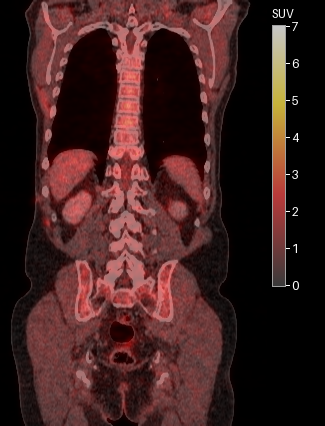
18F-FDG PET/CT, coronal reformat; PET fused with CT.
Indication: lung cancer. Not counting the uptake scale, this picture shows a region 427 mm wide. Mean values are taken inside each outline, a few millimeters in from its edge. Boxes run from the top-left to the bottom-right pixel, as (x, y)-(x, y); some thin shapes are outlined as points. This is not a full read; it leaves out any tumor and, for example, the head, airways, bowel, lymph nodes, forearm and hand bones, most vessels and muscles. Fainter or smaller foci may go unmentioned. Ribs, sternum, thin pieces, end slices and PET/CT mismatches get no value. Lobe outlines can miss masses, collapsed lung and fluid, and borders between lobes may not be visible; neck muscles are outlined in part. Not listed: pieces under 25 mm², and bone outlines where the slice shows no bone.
The plane lies in the back part of the trunk.
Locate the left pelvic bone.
At (153, 351)-(158, 363).
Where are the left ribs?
At (150, 23)-(164, 29) and (175, 28)-(188, 38) and (141, 39)-(146, 46) and (189, 45)-(197, 53) and (141, 53)-(143, 59) and (196, 60)-(201, 67) and (199, 75)-(204, 83) and (201, 92)-(206, 102) and (202, 113)-(207, 123) and (205, 135)-(209, 144) and (139, 145)-(143, 157) and (205, 161)-(209, 172) and (141, 169)-(147, 179) and (203, 188)-(209, 198) and (196, 220)-(198, 226).
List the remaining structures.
Lower lobe of the left lung: (144, 47)-(206, 175); mean SUV 0.3
Left gluteus medius: (173, 266)-(197, 329); mean SUV 1.1
Right scapula: outline (43, 2) (47, 8) (50, 25) (56, 30) (62, 30) (70, 21) (72, 23) (56, 36) (48, 83) (46, 82) (46, 69) (53, 52) (54, 41) (51, 30) (44, 18)
Right ribs: outline (105, 21) (110, 24) (110, 29) (106, 29) (105, 27) (95, 27) (90, 31) (85, 31) (84, 33) (78, 35) (79, 30) (84, 26) (104, 23) and (112, 39)-(117, 46) and (64, 45)-(71, 52) and (116, 49)-(120, 59) and (60, 58)-(66, 65) and (116, 64)-(118, 72) and (55, 73)-(61, 80) and (53, 88)-(58, 97) and (50, 107)-(55, 117) and (45, 129)-(49, 140) and (108, 146)-(112, 155) and (42, 158)-(47, 168) and (106, 167)-(110, 175) and (42, 186)-(47, 196) and (51, 214)-(55, 220)
Left scapula: outline (218, 0) (231, 1) (221, 18) (210, 30) (214, 70) (213, 82) (212, 85) (209, 85) (208, 79) (211, 78) (213, 72) (210, 39) (208, 32) (201, 25) (197, 25) (194, 19) (204, 26) (210, 23) (217, 10); mean SUV 1.1
Sacrum: (89, 276)-(157, 316); mean SUV 1.6
Upper lobe of the left lung: (147, 28)-(191, 59); mean SUV 0.3
Right ischium: (77, 370)-(89, 387)
Lower lobe of the right lung: (48, 71)-(115, 181); mean SUV 0.3
Right kidney: (62, 190)-(91, 224); mean SUV 1.8
Upper lobe of the right lung: (60, 28)-(114, 89); mean SUV 0.4
Vertebrae (parts of 17 levels): (128, 4)-(133, 12) and (126, 17)-(137, 25) and (111, 23)-(127, 37) and (133, 23)-(149, 37) and (119, 38)-(127, 53) and (131, 38)-(141, 55) and (118, 54)-(141, 68) and (119, 69)-(139, 83) and (118, 84)-(139, 98) and (116, 99)-(139, 113) and (114, 114)-(138, 128) and (114, 129)-(138, 144) and (114, 146)-(138, 159) and (112, 163)-(119, 177) and (131, 163)-(139, 179) and outline (114, 182) (116, 182) (118, 189) (122, 193) (122, 202) (116, 211) (115, 195) (109, 194) (105, 196) (101, 194) (102, 191) (111, 188) and (128, 182)-(145, 207) and (108, 199)-(114, 211) and (135, 199)-(154, 215) and (114, 210)-(135, 235) and (109, 220)-(115, 235) and (137, 221)-(141, 234) and (151, 229)-(155, 234) and (114, 231)-(137, 250) and (109, 242)-(113, 250) and (138, 242)-(143, 256) and (111, 250)-(137, 269) and (152, 250)-(155, 252) and outline (108, 261) (110, 263) (110, 267) (108, 268) (109, 270) (114, 270) (115, 272) (117, 270) (121, 270) (119, 275) (117, 275) (113, 279) (109, 277) (109, 270) (106, 269) and (128, 261)-(143, 279); mean SUV 2.1
Left paraspinal muscles: (135, 0)-(155, 22) and (142, 235)-(155, 247); mean SUV 1.1
Right paraspinal muscles: (109, 0)-(127, 23) and (95, 225)-(111, 262); mean SUV 1.1
Left gluteus maximus: (175, 302)-(220, 425) and (154, 394)-(165, 404); mean SUV 0.9
Liver: (49, 148)-(92, 200); mean SUV 1.9
Right iliac bone: (75, 259)-(91, 320); mean SUV 2.0
Right gluteus maximus: (27, 295)-(71, 423); mean SUV 0.9
Left iliac bone: (155, 259)-(176, 320); mean SUV 2.0
Left kidney: (168, 201)-(188, 219)
Right pelvic bone: (85, 351)-(90, 363)
Right gluteus medius: (55, 263)-(77, 320); mean SUV 1.2
Left ischium: (156, 372)-(167, 386)
Spleen: (163, 156)-(201, 200); mean SUV 1.6